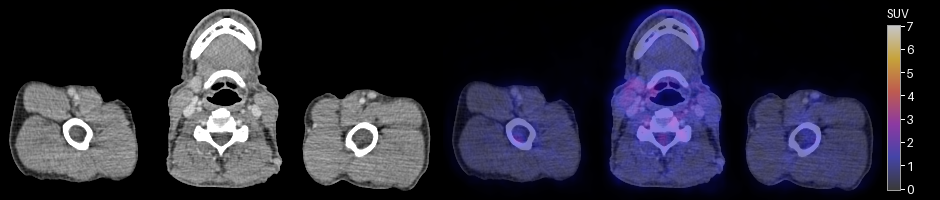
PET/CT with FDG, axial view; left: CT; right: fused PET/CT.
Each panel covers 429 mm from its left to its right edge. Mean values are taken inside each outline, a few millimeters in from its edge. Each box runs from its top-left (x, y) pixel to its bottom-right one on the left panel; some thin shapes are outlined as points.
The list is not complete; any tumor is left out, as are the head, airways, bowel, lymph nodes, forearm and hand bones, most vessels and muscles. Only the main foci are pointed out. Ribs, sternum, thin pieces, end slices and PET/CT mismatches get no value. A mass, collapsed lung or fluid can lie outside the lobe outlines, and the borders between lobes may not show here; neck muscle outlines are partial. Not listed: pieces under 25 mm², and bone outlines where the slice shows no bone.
Level of the middle cervical spine.
Anatomy and uptake:
- Left humerus: (346, 122) to (377, 156); SUVmean 1.2
- Right humerus: (63, 118) to (91, 149); SUVmean 1.3
- Cervical vertebrae (parts of two levels): (214, 110) to (228, 116) and outline (209, 117) (217, 128) (224, 128) (231, 117) (235, 130) (243, 125) (247, 127) (247, 138) (244, 141) (232, 141) (220, 153) (210, 141) (198, 140) (194, 136) (197, 125) (207, 131) (218, 147) (231, 140) (233, 130) (208, 129)